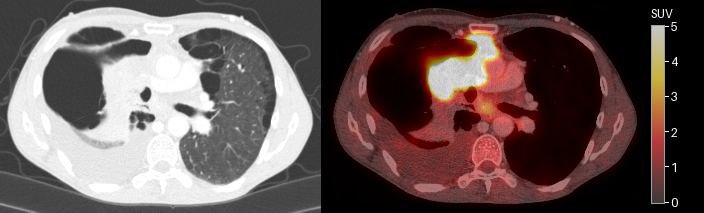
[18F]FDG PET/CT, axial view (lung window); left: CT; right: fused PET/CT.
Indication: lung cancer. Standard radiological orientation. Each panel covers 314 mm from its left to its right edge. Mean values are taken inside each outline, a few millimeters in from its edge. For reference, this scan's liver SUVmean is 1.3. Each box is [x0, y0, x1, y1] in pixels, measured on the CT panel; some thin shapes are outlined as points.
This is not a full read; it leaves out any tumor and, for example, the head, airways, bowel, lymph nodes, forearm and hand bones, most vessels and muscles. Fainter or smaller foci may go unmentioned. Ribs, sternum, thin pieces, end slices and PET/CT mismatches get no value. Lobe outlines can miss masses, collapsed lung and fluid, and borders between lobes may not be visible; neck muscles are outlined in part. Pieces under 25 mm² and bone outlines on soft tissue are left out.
The slice passes through the chest.
[{"structure": "left lower lobe", "location": "[179, 128, 238, 184]", "uptake": "SUVmean about 0.4, well below the liver"}, {"structure": "right lower lobe", "location": "[58, 111, 154, 180]", "uptake": "SUVmean about 0.9, below the liver"}, {"structure": "right middle lobe", "location": "[89, 76, 124, 135] and [55, 105, 65, 115]", "uptake": "SUVmean about 0.8, below the liver"}, {"structure": "left upper lobe", "location": "[179, 28, 276, 176]", "uptake": "SUVmean about 0.3, well below the liver"}, {"structure": "right upper lobe", "location": "outline 91,27 118,31 122,40 143,40 150,49 145,55 120,57 116,47 90,53 63,50 59,54 56,72 65,106 60,104 59,110 54,112 43,95 46,65 58,48 69,44 69,37", "uptake": "SUVmean about 0.4, well below the liver"}, {"structure": "aorta", "location": "[158, 56, 179, 78] and [168, 114, 188, 136]", "uptake": "SUVmean about 1.5, above the liver"}, {"structure": "pulmonary artery", "location": "[151, 60, 198, 92] and [197, 116, 207, 130]", "uptake": "SUVmean about 1.6, above the liver"}, {"structure": "left deep back muscles", "location": "[168, 181, 199, 200]", "uptake": "SUVmean about 0.8"}, {"structure": "right deep back muscles", "location": "[123, 182, 159, 198]", "uptake": "SUVmean about 0.7"}, {"structure": "left scapula", "location": "[266, 114, 298, 159]"}, {"structure": "right scapula", "location": "[23, 113, 46, 148]"}, {"structure": "sternum", "location": "[144, 23, 171, 33]"}, {"structure": "vertebrae (parts of two levels)", "location": "[134, 134, 191, 187] and [160, 181, 165, 189]", "uptake": "SUVmean about 1.6"}, {"structure": "right ribs", "location": "[45, 31, 62, 50] and [34, 77, 41, 96] and [42, 116, 50, 133] and [58, 153, 73, 175] and [91, 184, 123, 190]"}, {"structure": "left ribs", "location": "[248, 34, 268, 50] and [276, 77, 281, 95] and [271, 113, 278, 127] and [257, 142, 267, 164] and [212, 179, 242, 190]"}]